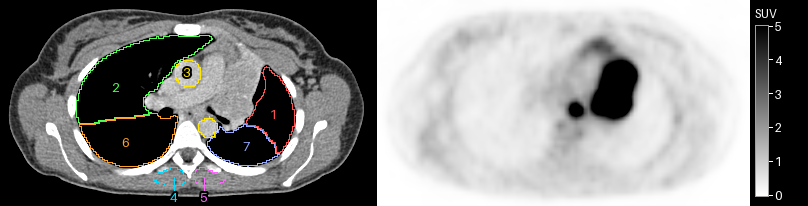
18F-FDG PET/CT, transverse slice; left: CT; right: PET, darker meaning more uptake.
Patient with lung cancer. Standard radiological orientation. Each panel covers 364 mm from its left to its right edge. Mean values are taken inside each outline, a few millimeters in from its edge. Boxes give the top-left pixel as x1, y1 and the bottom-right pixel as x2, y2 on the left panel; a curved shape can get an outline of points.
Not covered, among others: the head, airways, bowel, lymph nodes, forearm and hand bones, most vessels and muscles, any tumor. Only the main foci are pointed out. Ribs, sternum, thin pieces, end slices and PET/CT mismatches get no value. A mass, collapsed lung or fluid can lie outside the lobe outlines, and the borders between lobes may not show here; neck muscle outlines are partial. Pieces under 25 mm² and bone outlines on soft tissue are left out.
Chest.
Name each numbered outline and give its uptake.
1: left upper lobe, SUVmean about 0.4
2: right upper lobe, SUVmean about 0.5
3: aorta, SUVmean about 1.4
4: right deep back muscles, SUVmean about 0.9
5: left deep back muscles, SUVmean about 0.9
6: right lower lobe, SUVmean about 0.4
7: left lower lobe, SUVmean about 0.6
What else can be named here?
Pulmonary artery: x1=156 y1=55 x2=223 y2=108 and x1=233 y1=113 x2=243 y2=123; SUVmean about 1.4
Left scapula: outline 321,120 326,122 326,126 313,139 313,152 310,159 294,175 291,183 285,185 284,182 308,158 314,126
Right scapula: x1=46 y1=123 x2=86 y2=179
Sternum: x1=175 y1=25 x2=199 y2=35
Vertebrae (parts of two levels): x1=173 y1=121 x2=202 y2=148 and x1=173 y1=153 x2=182 y2=162 and x1=193 y1=153 x2=203 y2=162 and x1=177 y1=161 x2=199 y2=176 and x1=209 y1=164 x2=218 y2=171
Right ribs: x1=78 y1=60 x2=97 y2=80 and x1=69 y1=96 x2=75 y2=115 and x1=75 y1=130 x2=92 y2=159 and x1=124 y1=147 x2=173 y2=174
Left ribs: x1=283 y1=76 x2=295 y2=97 and x1=296 y1=110 x2=303 y2=132 and x1=281 y1=138 x2=295 y2=160 and outline 203,145 210,153 225,162 241,167 263,169 263,171 255,174 229,171 206,156 202,152
An area of increased uptake lies in the chest, left of the midline, next to the pulmonary artery and the left upper lobe, covering x1=189 y1=38 x2=261 y2=120; peak over SUV 5, where the scale ends.